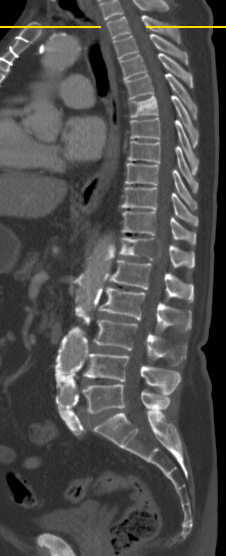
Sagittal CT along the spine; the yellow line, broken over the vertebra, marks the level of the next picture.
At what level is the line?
The line runs through the body of T2.
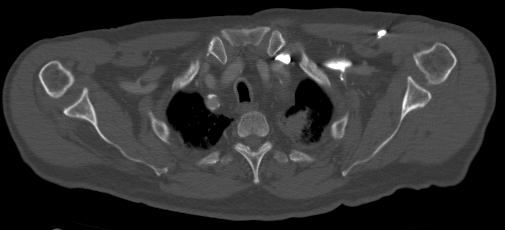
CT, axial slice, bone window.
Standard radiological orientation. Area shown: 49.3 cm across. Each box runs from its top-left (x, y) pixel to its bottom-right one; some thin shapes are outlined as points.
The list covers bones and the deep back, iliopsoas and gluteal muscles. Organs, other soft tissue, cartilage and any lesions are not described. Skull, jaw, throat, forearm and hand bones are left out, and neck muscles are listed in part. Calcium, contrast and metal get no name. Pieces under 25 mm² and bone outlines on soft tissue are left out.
Anatomy:
- T2 vertebra: (237, 111) to (268, 136) and outline (235, 145) (245, 146) (251, 151) (257, 151) (261, 146) (271, 145) (257, 166) (257, 181) (254, 181) (251, 163) (235, 150)
- Part of T3: (275, 152) to (287, 161) and (221, 156) to (230, 161)
- Left 1st rib: (300, 54) to (330, 87)
- Left 2nd rib: (331, 117) to (347, 139)
- Left 3rd rib: (289, 150) to (310, 160)
- Right 1st rib: (172, 63) to (197, 90)
- Right 2nd rib: (152, 119) to (170, 144)
- Right 3rd rib: (198, 152) to (219, 164)
- Sternum: (220, 26) to (271, 45)
- Left clavicle: (267, 30) to (287, 55)
- Right clavicle: (202, 36) to (226, 62)
- Left humerus: (414, 42) to (456, 88)
- Right humerus: (38, 60) to (74, 98)
- Left scapula: outline (409, 76) (429, 90) (430, 99) (422, 108) (406, 115) (391, 139) (366, 163) (353, 165) (344, 175) (342, 172) (348, 165) (371, 155) (396, 128)
- Right scapula: outline (83, 88) (88, 91) (102, 133) (131, 158) (146, 159) (155, 168) (165, 168) (160, 174) (139, 161) (125, 159) (120, 149) (110, 147) (89, 122) (64, 113) (64, 108)
- Left deep back muscles: (261, 157) to (293, 182)
- Right deep back muscles: (215, 156) to (250, 182)